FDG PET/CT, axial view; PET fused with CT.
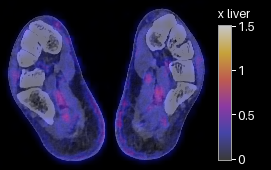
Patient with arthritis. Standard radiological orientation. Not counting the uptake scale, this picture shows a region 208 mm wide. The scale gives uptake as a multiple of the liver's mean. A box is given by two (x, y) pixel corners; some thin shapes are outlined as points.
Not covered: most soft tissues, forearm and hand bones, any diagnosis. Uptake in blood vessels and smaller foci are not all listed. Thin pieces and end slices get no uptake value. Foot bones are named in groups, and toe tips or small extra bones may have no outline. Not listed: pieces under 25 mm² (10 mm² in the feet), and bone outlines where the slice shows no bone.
The slice passes through the ankles or feet.
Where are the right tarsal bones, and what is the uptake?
At (18, 19)-(62, 126); mean uptake 0.1 times the liver's.
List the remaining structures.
Left tarsal bones: (147, 15)-(195, 121) and (136, 125)-(148, 137); mean uptake 0.1 times the liver's